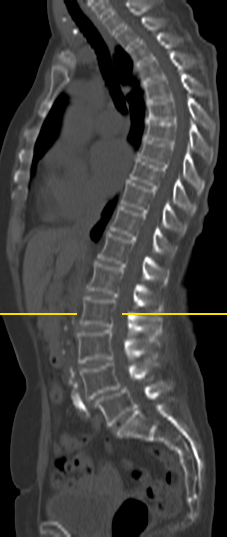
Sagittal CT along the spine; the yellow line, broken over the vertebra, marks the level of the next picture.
The line runs through the body of L2.
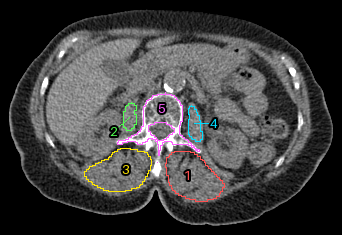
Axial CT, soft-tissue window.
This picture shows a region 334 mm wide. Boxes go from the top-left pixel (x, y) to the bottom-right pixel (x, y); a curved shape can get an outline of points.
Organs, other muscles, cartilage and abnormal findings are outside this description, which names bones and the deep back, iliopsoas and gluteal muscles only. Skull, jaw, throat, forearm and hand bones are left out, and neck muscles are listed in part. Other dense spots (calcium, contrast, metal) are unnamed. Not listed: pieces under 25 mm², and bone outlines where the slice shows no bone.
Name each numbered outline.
1: left paraspinal muscles
2: right psoas muscle
3: right paraspinal muscles
4: left psoas muscle
5: L2
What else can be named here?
Part of L1: (154, 163) to (159, 175) and (146, 142) to (151, 147)
Left rib 10: (298, 112) to (302, 128)
Left rib 11: (277, 157) to (284, 165)
Right rib 10: (41, 77) to (47, 93)
Right rib 11: (46, 134) to (53, 145)